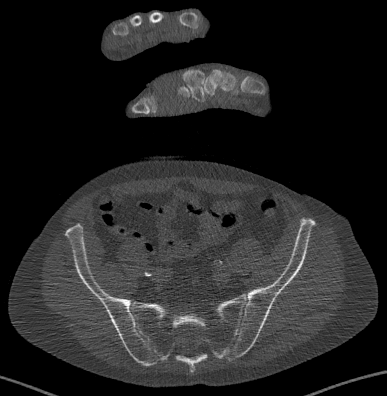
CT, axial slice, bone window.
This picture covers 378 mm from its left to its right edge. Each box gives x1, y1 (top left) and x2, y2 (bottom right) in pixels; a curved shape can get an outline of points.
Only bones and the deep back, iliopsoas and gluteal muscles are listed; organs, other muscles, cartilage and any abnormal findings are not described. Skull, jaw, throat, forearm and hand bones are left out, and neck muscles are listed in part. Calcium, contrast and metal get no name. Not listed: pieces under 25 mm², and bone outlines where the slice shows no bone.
Pelvic level.
On this slice:
- Left ilium: outline 303,217 315,222 307,238 303,262 272,302 253,344 243,355 236,357 233,350 244,314 245,295 279,275 298,239
- Right ilium: outline 76,224 82,227 85,252 96,279 113,294 130,301 135,324 148,347 146,354 152,363 150,365 142,364 130,355 106,308 80,278 73,249 65,235 65,231
- Sacrum: x1=131 y1=296 x2=244 y2=371
- Left deep back muscles: x1=204 y1=361 x2=221 y2=369
- Right deep back muscles: x1=160 y1=361 x2=186 y2=372
- Left gluteus maximus: outline 321,310 329,310 330,318 315,334 263,363 248,363 248,359 268,341
- Right gluteus maximus: outline 68,324 89,331 112,345 129,361 129,367 114,366 94,354 66,330
- Left gluteus medius: outline 325,236 332,236 340,253 340,287 334,297 302,310 277,329 267,332 265,328 271,314 302,283 315,264
- Right gluteus medius: outline 51,248 58,253 65,276 76,292 110,322 112,337 105,337 85,324 63,317 46,304 40,274 43,259
- Left gluteus minimus: outline 313,228 320,228 323,233 314,264 300,283 287,290 304,263 308,237
- Right gluteus minimus: outline 63,242 69,245 73,267 93,298 86,297 68,280 62,260
- Left iliopsoas: x1=228 y1=217 x2=300 y2=286
- Right iliopsoas: x1=86 y1=234 x2=146 y2=295